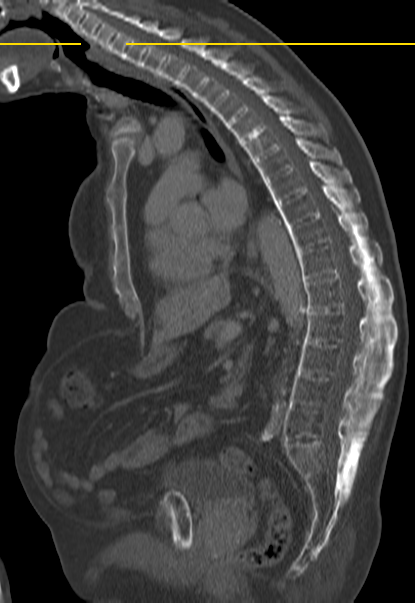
Sagittal CT along the spine; the yellow line, broken over the vertebra, marks the level of the next picture.
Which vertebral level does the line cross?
The slice is at C6.
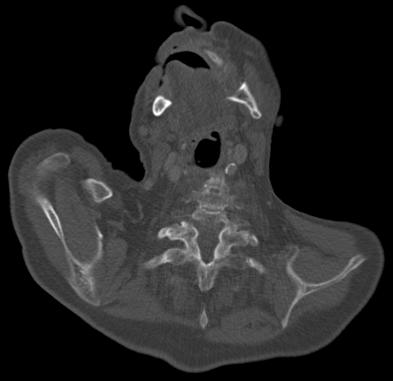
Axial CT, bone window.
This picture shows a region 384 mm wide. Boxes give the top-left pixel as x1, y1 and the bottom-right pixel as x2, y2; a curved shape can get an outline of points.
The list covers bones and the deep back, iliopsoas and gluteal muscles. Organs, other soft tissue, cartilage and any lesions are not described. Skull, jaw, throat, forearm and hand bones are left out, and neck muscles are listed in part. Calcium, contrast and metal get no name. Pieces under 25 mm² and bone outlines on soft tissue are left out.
Part of C5: x1=205 y1=175 x2=224 y2=188. C6 vertebra: x1=187 y1=189 x2=240 y2=210. Part of C7: outline 199,206 203,206 208,212 224,212 228,220 238,217 247,223 237,225 236,228 224,228 223,220 213,222 191,219 174,213 181,211 190,215. Part of T1 at x1=214 y1=229 x2=249 y2=256 and x1=168 y1=221 x2=200 y2=254. The part of T2 is at outline 174,248 187,248 200,255 204,263 209,263 214,257 220,257 213,261 220,263 230,256 228,252 241,254 246,257 246,267 222,265 209,290 202,291 197,276 199,261 193,257 192,260 171,263 168,258 170,249. Part of T3 at x1=201 y1=311 x2=207 y2=327. Right clavicle: x1=81 y1=179 x2=112 y2=202. The left scapula is at outline 357,255 363,256 362,262 340,280 299,300 286,320 287,307 296,289 285,269 293,257 293,270 304,281 319,283 333,277. Right scapula at outline 55,154 65,155 68,163 63,173 49,182 45,191 62,225 66,244 84,262 96,254 95,224 102,234 103,252 94,271 97,278 95,303 83,299 68,279 64,246 34,198 38,167. The left deep back muscles are at x1=210 y1=269 x2=241 y2=322. The right deep back muscles are at x1=165 y1=266 x2=198 y2=319. Right rib at x1=146 y1=254 x2=168 y2=267. Left rib: x1=246 y1=258 x2=265 y2=272.